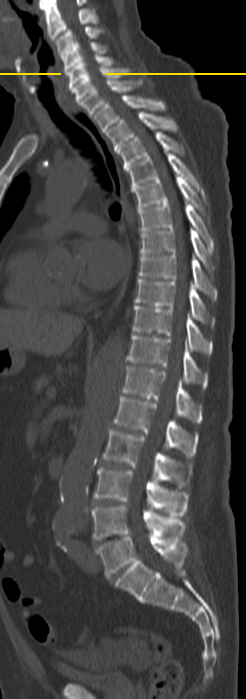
Sagittal CT along the spine; the yellow line, broken over the vertebra, marks the level of the next picture.
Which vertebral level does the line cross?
Level: C5.
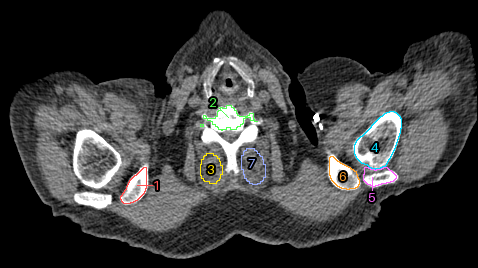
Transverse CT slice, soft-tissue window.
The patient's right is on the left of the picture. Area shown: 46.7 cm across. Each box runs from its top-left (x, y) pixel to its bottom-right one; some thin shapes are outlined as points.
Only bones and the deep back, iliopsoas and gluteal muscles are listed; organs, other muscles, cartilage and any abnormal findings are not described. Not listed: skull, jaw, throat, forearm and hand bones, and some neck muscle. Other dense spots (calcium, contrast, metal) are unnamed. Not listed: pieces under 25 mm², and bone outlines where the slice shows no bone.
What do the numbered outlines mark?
1: right clavicle
2: C5
3: right paraspinal muscles (part)
4: left humerus
5: left scapula
6: left clavicle
7: left paraspinal muscles (part)
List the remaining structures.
Part of C6: outline (212, 125) (217, 129) (211, 129) (229, 144) (237, 141) (249, 125) (256, 125) (256, 137) (243, 141) (234, 151) (237, 172) (226, 170) (227, 153) (219, 141) (204, 141) (201, 138) (204, 128)
Right humerus: (74, 128) to (120, 189)
Right scapula: (75, 191) to (111, 207)